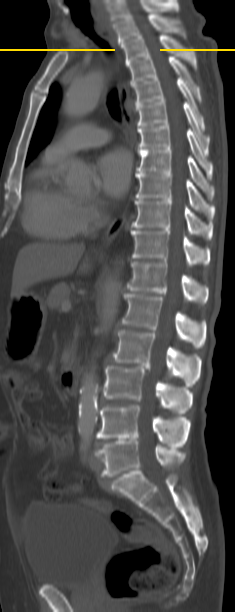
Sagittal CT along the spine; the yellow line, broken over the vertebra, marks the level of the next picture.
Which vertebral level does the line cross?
The line runs through the body of T3.
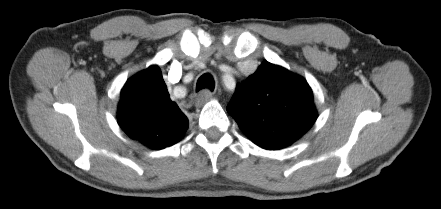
Axial CT, soft-tissue window.
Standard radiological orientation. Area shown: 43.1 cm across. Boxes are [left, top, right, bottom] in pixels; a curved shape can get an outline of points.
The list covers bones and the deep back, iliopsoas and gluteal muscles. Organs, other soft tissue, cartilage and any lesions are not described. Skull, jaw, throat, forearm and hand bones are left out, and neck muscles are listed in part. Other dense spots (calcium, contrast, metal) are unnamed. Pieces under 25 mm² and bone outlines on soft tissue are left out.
The T3 vertebra is at [199, 100, 229, 128] and [196, 139, 229, 171]. Part of T4 at [232, 143, 247, 156] and [219, 134, 231, 142] and [181, 145, 191, 153] and [196, 134, 204, 141]. Left 1st rib: [264, 48, 289, 68]. The left 2nd rib is at [305, 72, 323, 101]. The left 3rd rib is at [315, 109, 328, 130]. Left 4th rib: outline 232,128 239,136 266,151 306,145 295,155 283,159 258,155 248,151 231,131. Right 1st rib at [147, 49, 171, 65]. Right 2nd rib at [108, 74, 126, 98]. The right 3rd rib is at [107, 112, 124, 139]. Right 4th rib: [150, 144, 180, 155]. Sternum at [197, 30, 211, 46] and [223, 35, 232, 44]. Left clavicle: [234, 32, 257, 57]. Right clavicle: [179, 29, 200, 56]. The left scapula is at outline 367,109 378,111 381,116 360,130 347,156 349,173 336,175 339,159 333,155 286,174 287,169 301,161 314,160 341,147 358,115. The right scapula is at outline 56,102 74,106 79,130 94,148 129,159 137,165 140,173 102,152 89,157 88,168 76,165 83,148 71,119 55,109. Left deep back muscles at [219, 151, 249, 173]. Right deep back muscles at [178, 148, 207, 170].